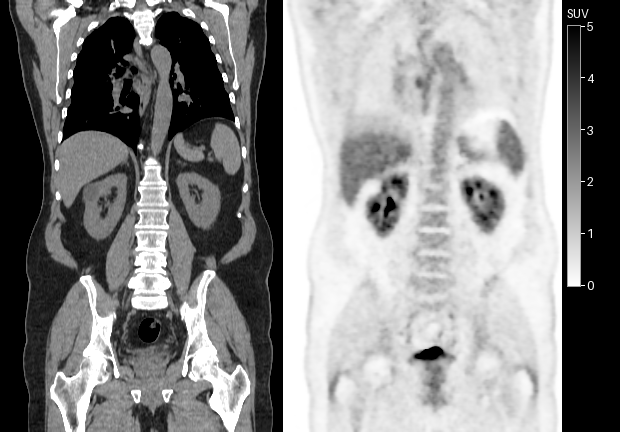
18F-FDG PET/CT, coronal view; left: CT; right: PET, darker meaning more uptake.
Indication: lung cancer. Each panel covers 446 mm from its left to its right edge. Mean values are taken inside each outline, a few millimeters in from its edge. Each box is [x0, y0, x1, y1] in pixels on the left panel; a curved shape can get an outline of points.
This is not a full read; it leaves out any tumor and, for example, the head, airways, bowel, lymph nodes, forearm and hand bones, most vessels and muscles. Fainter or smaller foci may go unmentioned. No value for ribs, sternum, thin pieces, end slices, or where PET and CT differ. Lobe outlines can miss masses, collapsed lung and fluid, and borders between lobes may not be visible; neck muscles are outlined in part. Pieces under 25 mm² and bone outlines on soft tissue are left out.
The plane lies in the back part of the trunk.
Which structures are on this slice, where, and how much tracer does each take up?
Right adrenal gland at [120, 159, 128, 165]. The urinary bladder is at [138, 348, 152, 356]. Left kidney [177, 171, 219, 228]: SUVmean 3.1. The right kidney is at [83, 173, 126, 239], SUVmean 2.8. Liver [59, 131, 127, 207]: SUVmean 2.5. Left lower lobe, [168, 58, 233, 139], SUVmean 0.6. Right lower lobe [62, 93, 139, 151]: SUVmean 0.9. Right middle lobe at [71, 94, 107, 104]. The left upper lobe is at [155, 12, 223, 88], SUVmean 0.6. The right upper lobe is at [71, 17, 133, 100], SUVmean 0.6. The spleen is at [209, 122, 240, 174] and [173, 133, 203, 162] and [208, 157, 213, 162], SUVmean 2.4. Aorta, [150, 45, 172, 153], SUVmean 1.9. Portal and splenic vein: [200, 147, 204, 149]. Pulmonary artery: [178, 73, 182, 81]. Left gluteus medius, [208, 280, 249, 363], SUVmean 0.6. Right gluteus medius [49, 282, 84, 375]: SUVmean 0.7. Left gluteus minimus, outline 206,315 209,315 213,320 216,331 229,355 229,363 224,361 214,345 206,328, SUVmean 0.7. The right gluteus minimus is at outline 85,315 88,315 91,324 88,342 75,363 65,372 61,372 62,367 71,356 79,327, SUVmean 0.8. Left psoas [168, 206, 191, 288]: SUVmean 0.6. Left iliopsoas at [187, 282, 196, 298]. The right psoas is at [107, 208, 134, 286], SUVmean 0.6. The right iliopsoas is at [96, 283, 111, 316]. The left ilium and acetabulum are at [182, 269, 216, 380], SUVmean 1.2. Left inferior pubic (ischiopubic) ramus: [162, 388, 171, 401]. Right ilium and acetabulum, outline 85,275 89,276 94,287 95,309 99,316 103,318 111,317 108,342 113,355 117,377 115,377 110,365 105,365 100,359 85,358 83,354 90,342 92,333 92,313 89,299 86,290 79,281 81,276, SUVmean 1.1. Right inferior pubic (ischiopubic) ramus at [131, 390, 139, 401]. Sacrum, [131, 296, 166, 309], SUVmean 1.1. Right clavicle at [63, 0, 81, 8]. Left femur [192, 353, 249, 431]: SUVmean 0.6. The right femur is at [50, 355, 108, 431], SUVmean 0.6. Left scapula, outline 205,0 224,0 227,3 227,27 230,50 235,65 236,88 233,88 235,68 230,53 225,21 221,13 211,6 207,6, SUVmean 0.8. The right scapula is at outline 67,3 69,3 70,5 72,5 74,9 74,15 72,16 71,18 70,18 69,20 68,20 67,22 64,24 64,25 62,25 60,29 58,31 58,41 57,42 57,44 58,45 58,81 57,82 57,85 56,86 56,90 59,96 59,102 57,102 57,100 56,99 56,70 57,69 57,45 56,44 56,35 53,30 53,17 51,16 51,12 52,12 53,10 55,10 56,9 66,9 67,8, SUVmean 0.9. The vertebrae (parts of 11 levels) are at [115, 0, 134, 8] and [146, 0, 164, 6] and [133, 10, 152, 27] and [137, 28, 150, 43] and [144, 42, 149, 44] and [145, 159, 155, 163] and [140, 166, 164, 183] and [137, 187, 166, 205] and [135, 210, 167, 228] and [136, 231, 166, 251] and [134, 252, 165, 274] and [128, 273, 169, 293], SUVmean 1.5. Right ribs: [109, 3, 117, 9] and [125, 12, 131, 18] and [88, 23, 96, 30] and [76, 38, 82, 46] and [71, 54, 75, 60] and [68, 70, 72, 78] and [65, 89, 70, 99] and [62, 108, 66, 118] and [58, 131, 61, 142] and [55, 161, 58, 170] and [56, 192, 58, 200]. Left ribs at [153, 9, 159, 16] and [183, 9, 194, 16] and [201, 23, 207, 29] and [209, 37, 214, 44] and [216, 54, 221, 62] and [222, 73, 227, 81] and [230, 93, 233, 102] and [235, 117, 238, 128] and [242, 147, 245, 156] and [243, 184, 247, 191].
Increased uptake in or close to the urinary bladder lies at [131, 346, 160, 359]; peak above SUV 5, the top of the scale. On PET there is increased uptake at [182, 185, 189, 195], [197, 215, 204, 219] and [206, 191, 213, 198], in or next to the left kidney (brightest of these: peak above SUV 5, the top of the scale). Increased uptake in or close to the right kidney lies at [87, 203, 96, 212], [101, 198, 113, 218] and [109, 178, 118, 188]; highest among them: peak above SUV 5, the top of the scale.